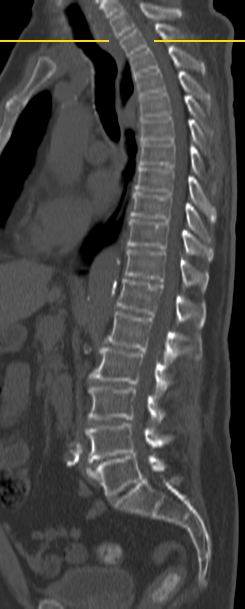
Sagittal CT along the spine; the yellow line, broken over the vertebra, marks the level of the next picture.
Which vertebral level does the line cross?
Level: T2.
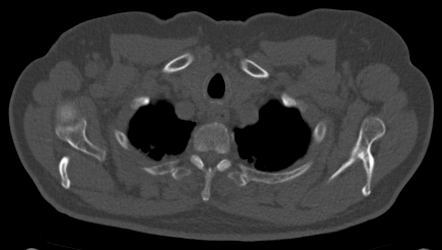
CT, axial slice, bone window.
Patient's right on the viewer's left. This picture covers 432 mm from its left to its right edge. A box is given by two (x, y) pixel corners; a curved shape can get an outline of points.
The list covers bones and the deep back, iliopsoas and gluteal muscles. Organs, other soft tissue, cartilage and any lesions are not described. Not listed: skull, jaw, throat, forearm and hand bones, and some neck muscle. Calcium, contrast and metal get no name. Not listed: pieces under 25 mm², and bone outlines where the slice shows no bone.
Structures:
T2: (194, 122)-(228, 152) and (202, 169)-(213, 200) and (191, 158)-(202, 169)
Part of T3: (228, 172)-(245, 185) and (172, 167)-(190, 178) and (217, 159)-(230, 168) and (192, 155)-(202, 164)
Left rib 1: (282, 95)-(304, 111)
Left rib 2: (312, 122)-(325, 143)
Left rib 3: outline (308, 162) (311, 162) (310, 166) (301, 174) (276, 183) (253, 179) (247, 181) (240, 167) (257, 172) (284, 173) (299, 169)
Right rib 1: (131, 98)-(148, 109)
Right rib 2: (115, 130)-(127, 148)
Right rib 3: (145, 162)-(174, 174)
Left clavicle: (241, 59)-(268, 78)
Right clavicle: (162, 53)-(193, 74)
Right humerus: (55, 103)-(81, 124)
Left scapula: outline (369, 117) (379, 118) (385, 130) (370, 146) (374, 169) (370, 192) (364, 195) (362, 188) (366, 173) (359, 162) (331, 178) (346, 161) (363, 120)
Right scapula: outline (80, 115) (86, 121) (86, 137) (103, 149) (105, 155) (98, 159) (80, 151) (74, 153) (66, 169) (70, 181) (66, 188) (61, 183) (58, 165) (71, 150) (57, 135) (55, 125) (68, 125)
Left paraspinal muscles: (212, 175)-(245, 200)
Right paraspinal muscles: (171, 172)-(202, 198)